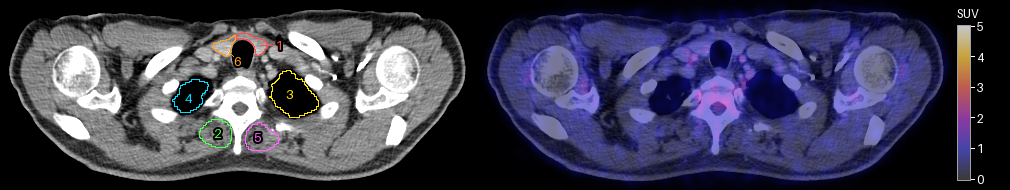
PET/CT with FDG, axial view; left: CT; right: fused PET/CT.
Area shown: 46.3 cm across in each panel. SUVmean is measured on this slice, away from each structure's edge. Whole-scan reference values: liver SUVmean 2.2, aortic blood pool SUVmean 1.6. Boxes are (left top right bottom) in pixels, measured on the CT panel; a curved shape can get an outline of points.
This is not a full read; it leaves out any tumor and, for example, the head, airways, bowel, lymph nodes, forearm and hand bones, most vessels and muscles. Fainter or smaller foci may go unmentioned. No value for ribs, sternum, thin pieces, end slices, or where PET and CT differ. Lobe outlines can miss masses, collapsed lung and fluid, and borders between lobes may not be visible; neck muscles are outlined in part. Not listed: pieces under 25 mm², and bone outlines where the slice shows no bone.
Level of the thoracic inlet.
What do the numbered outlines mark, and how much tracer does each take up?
1: left thyroid lobe
2: right deep back muscles, SUVmean 0.7
3: left upper lobe, SUVmean 0.5, well below the liver
4: right upper lobe
5: left deep back muscles, SUVmean 0.6
6: right thyroid lobe, SUVmean 1.1, below the liver
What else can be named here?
Left clavicle: (288 32 324 61); SUVmean 0.4
Right clavicle: (145 46 181 78); SUVmean 0.3
Left humerus: (376 46 419 94); SUVmean 0.4
Right humerus: (52 46 99 100); SUVmean 0.4
Left scapula: (356 86 408 111) and (386 116 407 144); SUVmean 0.9
Right scapula: (75 87 120 112) and (54 113 88 138); SUVmean 0.7
Vertebrae (parts of two levels): (223 76 254 89) and outline 228,93 253,94 256,107 261,111 239,136 239,152 234,150 235,133 228,119 212,113 222,106; SUVmean 1.3
Right ribs: (163 81 178 93) and (205 89 222 105) and (152 110 176 121)
Left ribs: (305 76 321 89) and (257 89 264 99) and (322 104 336 117) and (277 123 290 129)